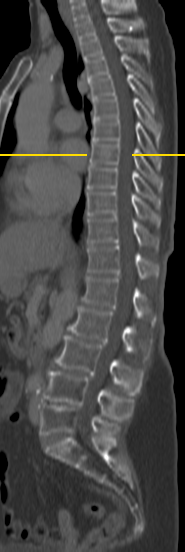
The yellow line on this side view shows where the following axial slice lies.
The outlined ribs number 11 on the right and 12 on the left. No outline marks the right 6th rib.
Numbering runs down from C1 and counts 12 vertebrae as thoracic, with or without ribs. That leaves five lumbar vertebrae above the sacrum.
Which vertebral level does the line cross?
The slice is at T8.
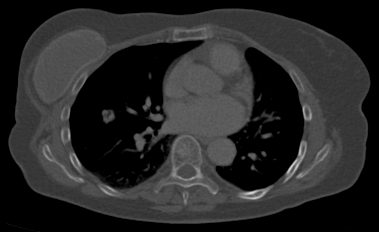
CT, axial slice, bone window.
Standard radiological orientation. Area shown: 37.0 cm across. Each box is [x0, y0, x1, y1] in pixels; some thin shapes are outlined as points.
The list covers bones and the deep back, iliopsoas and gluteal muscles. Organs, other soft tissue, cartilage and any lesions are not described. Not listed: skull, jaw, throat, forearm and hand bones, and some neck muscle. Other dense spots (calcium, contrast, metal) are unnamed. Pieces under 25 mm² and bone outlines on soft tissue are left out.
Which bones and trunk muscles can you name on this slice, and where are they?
The part of T7 is at [183, 191, 188, 202]. T8 vertebra at [154, 135, 217, 193]. Left 4th rib: [289, 71, 304, 91]. Left 5th rib at [303, 104, 311, 120]. Left 6th rib: [299, 141, 305, 159]. The left 7th rib is at [283, 157, 301, 182]. The left 8th rib is at [236, 188, 268, 199]. The right 4th rib is at [72, 74, 85, 93]. Right 5th rib: [61, 129, 70, 143] and [61, 107, 68, 120]. Right 7th rib at [71, 154, 82, 174]. The right 8th rib is at [100, 184, 122, 196]. The sternum is at [175, 29, 205, 40]. Left scapula: [296, 145, 329, 178]. Right scapula: [42, 145, 82, 182]. Left deep back muscles at [191, 188, 224, 205]. The right deep back muscles are at [146, 188, 181, 205].